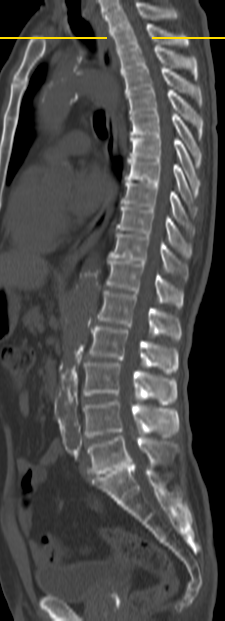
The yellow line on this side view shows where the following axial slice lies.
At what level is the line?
The line crosses the T2 vertebral body.
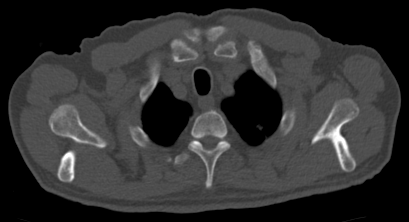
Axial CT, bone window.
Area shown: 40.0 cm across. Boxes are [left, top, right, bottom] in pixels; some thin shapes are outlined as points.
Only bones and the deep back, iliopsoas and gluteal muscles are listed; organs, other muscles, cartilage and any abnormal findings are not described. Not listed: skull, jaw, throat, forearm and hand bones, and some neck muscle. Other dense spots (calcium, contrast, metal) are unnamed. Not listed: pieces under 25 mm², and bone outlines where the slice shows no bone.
Structures:
T2: [192, 110, 226, 138] and outline 190,142 202,145 206,150 213,150 220,142 229,144 228,149 220,153 214,162 209,186 206,186 206,164 196,152 187,147
Part of T3: [175, 153, 188, 163]
Left rib 1: [249, 42, 276, 87]
Left rib 2: [280, 111, 294, 135]
Right rib 1: [140, 68, 157, 101]
Right rib 2: [130, 127, 148, 146]
Sternum: [180, 26, 229, 38]
Left clavicle: [214, 40, 237, 57]
Right clavicle: [170, 39, 197, 61]
Left scapula: [312, 99, 358, 171]
Right scapula: [49, 104, 105, 182]
Left paraspinal muscles: [217, 154, 245, 183]
Right paraspinal muscles: [174, 156, 203, 181]